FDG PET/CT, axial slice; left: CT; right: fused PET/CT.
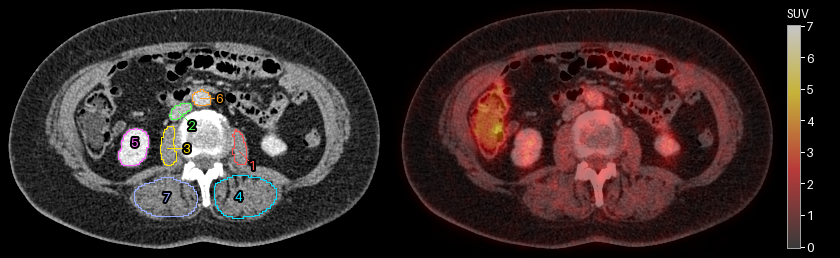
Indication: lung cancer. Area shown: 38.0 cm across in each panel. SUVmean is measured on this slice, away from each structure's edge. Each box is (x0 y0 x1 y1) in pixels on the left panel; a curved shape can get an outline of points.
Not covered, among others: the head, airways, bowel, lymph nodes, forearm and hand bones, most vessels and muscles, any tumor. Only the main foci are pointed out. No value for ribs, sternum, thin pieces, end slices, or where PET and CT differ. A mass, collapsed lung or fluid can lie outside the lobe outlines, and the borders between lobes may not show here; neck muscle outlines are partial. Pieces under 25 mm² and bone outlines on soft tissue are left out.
The slice passes through the abdomen.
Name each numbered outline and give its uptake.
1: left psoas, SUVmean 1.4
2: inferior vena cava
3: right psoas, SUVmean 1.6
4: left deep back muscles, SUVmean 1.0
5: right kidney
6: aorta, SUVmean 2.4
7: right deep back muscles, SUVmean 1.1
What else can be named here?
Left kidney: (261 135 287 156); SUVmean 2.4
Vertebrae (parts of two levels): (180 111 222 156) and (181 162 193 179) and (214 162 223 176) and (191 168 217 205)